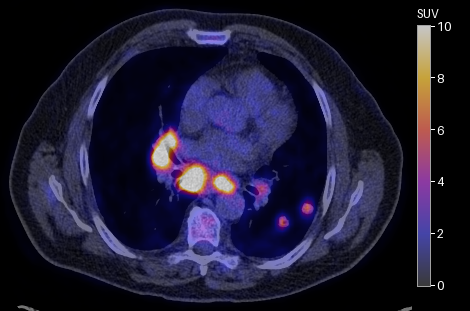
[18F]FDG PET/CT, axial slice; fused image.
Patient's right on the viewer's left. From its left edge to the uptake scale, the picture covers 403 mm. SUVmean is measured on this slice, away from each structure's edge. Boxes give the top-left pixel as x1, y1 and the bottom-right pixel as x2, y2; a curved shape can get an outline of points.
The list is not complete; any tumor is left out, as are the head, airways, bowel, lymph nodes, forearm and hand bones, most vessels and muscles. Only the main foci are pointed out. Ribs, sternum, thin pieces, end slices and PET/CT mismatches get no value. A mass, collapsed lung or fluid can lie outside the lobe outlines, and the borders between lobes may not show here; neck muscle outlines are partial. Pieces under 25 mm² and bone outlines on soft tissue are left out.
Chest.
Lower lobe of the left lung x1=232 y1=189 x2=312 y2=257: mean SUV 0.9 outside the focus. The lower lobe of the right lung is at x1=90 y1=164 x2=195 y2=249, mean SUV 0.6. Middle lobe of the right lung, x1=90 y1=49 x2=224 y2=165, mean SUV 0.4. Upper lobe of the left lung x1=256 y1=53 x2=326 y2=212: mean SUV 0.5 away from the focus. The upper lobe of the right lung is at x1=90 y1=158 x2=100 y2=166. Heart muscle x1=250 y1=98 x2=295 y2=148: mean SUV 1.3. Left atrium, x1=196 y1=132 x2=254 y2=168, mean SUV 1.6. Right atrium x1=179 y1=79 x2=209 y2=128: mean SUV 1.6. Right ventricle, x1=212 y1=69 x2=277 y2=114, mean SUV 1.3. Aorta x1=216 y1=192 x2=244 y2=218 and x1=207 y1=96 x2=234 y2=126: mean SUV 2.0. The left paraspinal muscles are at x1=208 y1=264 x2=247 y2=282, mean SUV 1.0. Right paraspinal muscles, x1=150 y1=261 x2=197 y2=279, mean SUV 0.7. The left scapula is at outline 360,181 363,185 361,195 350,207 341,228 325,238 346,211 350,198. The right scapula is at outline 51,176 60,184 63,199 68,207 90,228 89,231 77,224 69,210 56,197 49,184. Sternum at x1=192 y1=29 x2=228 y2=44. Vertebrae (parts of two levels), x1=188 y1=207 x2=220 y2=246 and x1=168 y1=249 x2=237 y2=268 and x1=201 y1=266 x2=206 y2=274, mean SUV 2.7. Right ribs at x1=88 y1=78 x2=106 y2=117 and x1=81 y1=146 x2=87 y2=185 and outline 96,216 107,231 135,257 116,252 105,242 96,226. Left ribs at x1=313 y1=83 x2=331 y2=126 and x1=322 y1=169 x2=334 y2=215 and outline 309,240 306,249 289,265 281,268 256,266 265,261 280,260 304,241.
Increased uptake in the chest, near the midline, next to the lower lobe of the right lung and the aorta covers x1=175 y1=160 x2=237 y2=195 (peak above the display maximum of SUV 10). Focal uptake in the chest, right of the midline, next to the middle lobe of the right lung and the lower lobe of the right lung, at x1=150 y1=127 x2=181 y2=172: peak above the display maximum of SUV 10. Focal uptake at the edge of the upper lobe of the left lung, at x1=301 y1=201 x2=312 y2=214: SUV up to 6.3 here. Focal uptake in the lower lobe of the left lung, at x1=278 y1=216 x2=287 y2=228: SUV up to 6.0 here. There is a focus of increased uptake in the chest, left of the midline, next to the lower lobe of the left lung (SUV up to 5.3 here), at x1=255 y1=184 x2=266 y2=195.